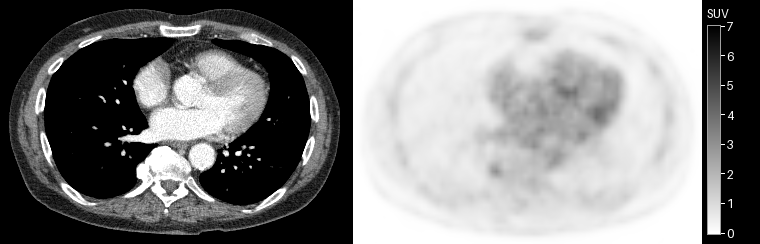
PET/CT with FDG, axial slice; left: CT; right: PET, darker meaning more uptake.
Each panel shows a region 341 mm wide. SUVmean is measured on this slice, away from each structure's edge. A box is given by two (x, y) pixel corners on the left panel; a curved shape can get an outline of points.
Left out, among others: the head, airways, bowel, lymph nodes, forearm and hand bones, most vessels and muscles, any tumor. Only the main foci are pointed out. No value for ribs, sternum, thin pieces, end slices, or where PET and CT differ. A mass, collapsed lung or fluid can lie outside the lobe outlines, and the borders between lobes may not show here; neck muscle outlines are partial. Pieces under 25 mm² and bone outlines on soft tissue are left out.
The slice passes through the chest.
[{"structure": "left lower lobe", "location": "(200, 133)-(301, 205)", "uptake": "SUVmean 0.8"}, {"structure": "right lower lobe", "location": "(45, 113)-(153, 197)", "uptake": "SUVmean 0.7"}, {"structure": "right middle lobe", "location": "(45, 38)-(172, 120)", "uptake": "SUVmean 0.5"}, {"structure": "left upper lobe", "location": "outline (214, 39) (233, 39) (272, 47) (293, 62) (309, 98) (309, 132) (301, 152) (276, 138) (249, 134) (270, 105) (273, 85) (270, 70) (258, 58) (217, 45)", "uptake": "SUVmean 0.5"}, {"structure": "myocardium", "location": "outline (245, 66) (258, 69) (269, 79) (269, 105) (256, 125) (244, 134) (225, 137) (223, 129) (241, 122) (257, 105) (259, 84) (252, 77) (245, 77) (224, 91) (211, 92) (203, 82)", "uptake": "SUVmean 2.7"}, {"structure": "left atrium", "location": "(153, 107)-(221, 140)", "uptake": "SUVmean 2.5"}, {"structure": "right atrium", "location": "(131, 61)-(170, 109)", "uptake": "SUVmean 2.1"}, {"structure": "left ventricle", "location": "(194, 78)-(259, 128)", "uptake": "SUVmean 2.6"}, {"structure": "right ventricle", "location": "(179, 47)-(244, 81)", "uptake": "SUVmean 1.9"}, {"structure": "aorta", "location": "(189, 144)-(215, 169) and (174, 78)-(196, 105)", "uptake": "SUVmean 2.4"}, {"structure": "left deep back muscles", "location": "(173, 198)-(221, 220)", "uptake": "SUVmean 0.9"}, {"structure": "right deep back muscles", "location": "(120, 195)-(162, 217)", "uptake": "SUVmean 0.9"}, {"structure": "sternum", "location": "(161, 25)-(198, 36)"}, {"structure": "vertebrae (parts of two levels)", "location": "(147, 146)-(188, 192) and (174, 182)-(187, 194) and (157, 193)-(183, 206)"}, {"structure": "right ribs", "location": "(80, 36)-(101, 46) and (48, 58)-(62, 72) and (36, 89)-(45, 112) and (40, 132)-(50, 163) and outline (138, 168) (151, 176) (152, 183) (137, 195) (126, 198) (125, 195) (135, 189) (142, 181) (137, 174) and (62, 183)-(93, 205)"}, {"structure": "left ribs", "location": "(252, 35)-(270, 45) and (291, 56)-(305, 72) and (310, 96)-(318, 120) and (303, 136)-(313, 163) and (187, 177)-(215, 202) and (243, 187)-(285, 211)"}]